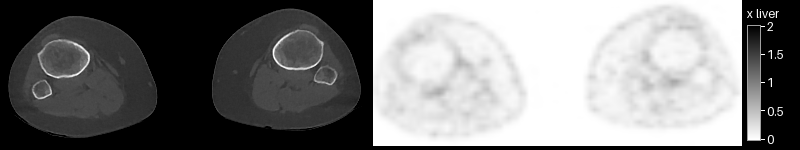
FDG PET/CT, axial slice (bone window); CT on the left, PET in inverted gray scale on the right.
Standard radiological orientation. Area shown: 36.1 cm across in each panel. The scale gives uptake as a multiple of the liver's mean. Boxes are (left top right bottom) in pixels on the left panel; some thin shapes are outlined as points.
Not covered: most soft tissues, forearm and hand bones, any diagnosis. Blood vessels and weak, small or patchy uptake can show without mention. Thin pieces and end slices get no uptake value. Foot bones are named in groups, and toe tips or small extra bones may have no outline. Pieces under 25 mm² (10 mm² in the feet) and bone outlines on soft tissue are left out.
Level of the knees.
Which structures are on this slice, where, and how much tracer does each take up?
Outlined structures:
- Left fibula: (315 66 337 85); mean uptake 0.1 times the liver's
- Right fibula: (32 80 51 99); mean uptake 0.2 times the liver's
- Left tibia: (272 29 323 70); mean uptake 0.1 times the liver's
- Right tibia: (37 38 90 77); mean uptake 0.1 times the liver's